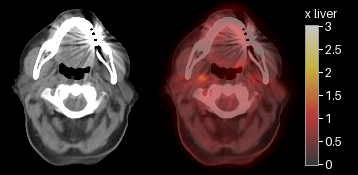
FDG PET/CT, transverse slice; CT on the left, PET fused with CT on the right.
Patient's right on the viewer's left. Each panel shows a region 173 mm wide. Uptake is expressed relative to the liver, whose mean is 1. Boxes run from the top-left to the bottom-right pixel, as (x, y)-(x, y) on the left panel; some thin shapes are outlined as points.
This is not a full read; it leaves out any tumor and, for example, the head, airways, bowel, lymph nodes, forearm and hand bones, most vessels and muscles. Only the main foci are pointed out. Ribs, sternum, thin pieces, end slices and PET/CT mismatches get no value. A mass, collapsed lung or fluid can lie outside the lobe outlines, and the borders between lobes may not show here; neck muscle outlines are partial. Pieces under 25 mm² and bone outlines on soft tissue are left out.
Level of the upper cervical spine.
[{"structure": "cervical vertebrae (parts of two levels)", "location": "(41, 85)-(99, 117) and (71, 85)-(87, 95)"}]